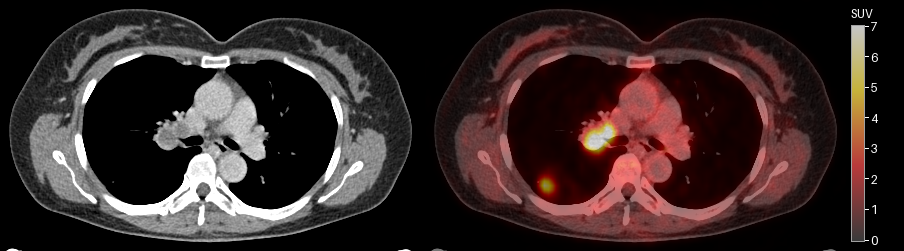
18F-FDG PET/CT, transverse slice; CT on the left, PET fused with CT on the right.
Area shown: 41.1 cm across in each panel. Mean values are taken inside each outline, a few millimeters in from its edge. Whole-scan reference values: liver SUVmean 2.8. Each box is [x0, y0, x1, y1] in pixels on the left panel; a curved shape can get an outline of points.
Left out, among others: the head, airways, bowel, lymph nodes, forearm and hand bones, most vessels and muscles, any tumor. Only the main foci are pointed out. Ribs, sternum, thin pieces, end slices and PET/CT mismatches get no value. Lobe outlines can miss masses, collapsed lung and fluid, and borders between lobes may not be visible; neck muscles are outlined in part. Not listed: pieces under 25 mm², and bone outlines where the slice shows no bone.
Chest.
Lower lobe of the left lung [230, 158, 312, 208]: mean SUV 0.6, well below the liver. The lower lobe of the right lung is at [101, 147, 200, 203], mean SUV 0.7, well below the liver. Upper lobe of the left lung [227, 61, 335, 183]: mean SUV 0.5, well below the liver. The upper lobe of the right lung is at [82, 56, 214, 179], mean SUV 0.4, well below the liver. Aorta [196, 80, 232, 117] and [219, 153, 246, 182]: mean SUV 1.7, below the liver. Pulmonary artery [218, 98, 265, 159]: mean SUV 1.9, below the liver. Left paraspinal muscles, [206, 206, 242, 228], mean SUV 1.1. The right paraspinal muscles are at [166, 204, 197, 228], mean SUV 1.0. The left scapula is at [319, 161, 362, 201]. Right scapula: [53, 150, 96, 203]. The sternum is at [201, 56, 229, 67]. Vertebrae (parts of two levels) at outline 198,155 211,158 214,188 232,204 234,214 214,200 206,199 212,187 203,180 195,186 197,200 190,200 177,211 170,211 172,204 189,191 187,169 190,161 and [198, 204, 203, 223]. Right ribs: [115, 55, 138, 65] and [82, 81, 95, 103] and [76, 135, 85, 168] and outline 185,177 188,187 171,203 165,214 130,214 107,200 112,198 132,206 159,203 172,195. Left ribs: [284, 58, 314, 77] and [332, 98, 342, 125] and [324, 149, 339, 182] and outline 218,179 242,203 256,209 282,209 308,199 288,216 267,219 238,212 218,188.
A focus of increased uptake lies in the chest, right of the midline, next to the upper lobe of the right lung and the lower lobe of the right lung, at [159, 122, 190, 152]; peak above the display maximum of SUV 7. Focal uptake in the right lung field, in or next to the lower lobe of the right lung, at [116, 179, 127, 191]: SUV up to 6.2 here.